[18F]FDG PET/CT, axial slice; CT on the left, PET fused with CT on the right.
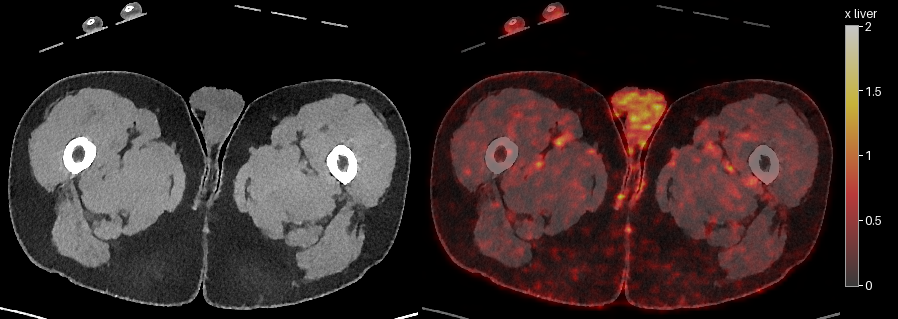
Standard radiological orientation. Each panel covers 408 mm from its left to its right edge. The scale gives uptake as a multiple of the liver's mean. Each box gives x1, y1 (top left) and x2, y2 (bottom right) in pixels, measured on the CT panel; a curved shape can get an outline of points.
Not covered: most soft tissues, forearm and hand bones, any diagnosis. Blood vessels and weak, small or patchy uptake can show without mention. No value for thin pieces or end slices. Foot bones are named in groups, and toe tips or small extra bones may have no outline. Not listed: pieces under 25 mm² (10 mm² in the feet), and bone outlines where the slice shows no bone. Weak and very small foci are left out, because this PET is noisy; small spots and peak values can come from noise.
Thigh level.
The left gluteus maximus is at x1=303 y1=218 x2=356 y2=270, mean uptake 0.2 times the liver's. Right gluteus maximus x1=60 y1=205 x2=105 y2=260: mean uptake 0.2 times the liver's. Left femur x1=327 y1=143 x2=357 y2=183: mean uptake 0.1 times the liver's. Right femur x1=63 y1=135 x2=96 y2=172: mean uptake 0.2 times the liver's.
There is a focus of increased uptake between the thighs (peak uptake 1.7 times the liver's mean), at x1=190 y1=92 x2=243 y2=130. There is a focus of increased uptake in the right thigh (peak uptake 1.4 times the liver's mean), at x1=133 y1=134 x2=146 y2=145. A blood vessel, other physiologic uptake, inflammation or a lesion can look like this.